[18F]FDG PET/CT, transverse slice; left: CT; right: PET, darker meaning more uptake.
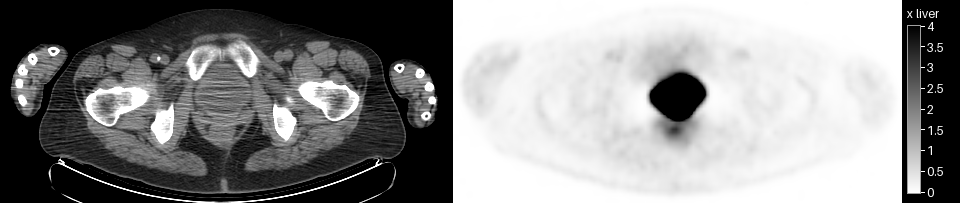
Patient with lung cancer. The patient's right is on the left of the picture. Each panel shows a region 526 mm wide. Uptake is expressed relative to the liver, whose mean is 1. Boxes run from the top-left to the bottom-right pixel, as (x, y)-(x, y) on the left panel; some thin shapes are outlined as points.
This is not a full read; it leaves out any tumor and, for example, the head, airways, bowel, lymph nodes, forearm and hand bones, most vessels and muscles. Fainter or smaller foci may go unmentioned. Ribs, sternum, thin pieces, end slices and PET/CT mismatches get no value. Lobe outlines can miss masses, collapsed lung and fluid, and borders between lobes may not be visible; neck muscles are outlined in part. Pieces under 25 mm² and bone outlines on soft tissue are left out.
Pelvis.
Structures:
- Urinary bladder: (194, 57)-(250, 106); peak above 4 times the liver's mean, the top of the scale
- Left femoral artery: (284, 50)-(292, 58)
- Right femoral artery: (151, 54)-(159, 62)
- Left femoral vein: (274, 51)-(284, 61)
- Right femoral vein: (160, 55)-(168, 63)
- Left gluteus maximus: (248, 124)-(350, 171); mean uptake 0.3 times the liver's
- Right gluteus maximus: outline (93, 126) (125, 133) (161, 151) (191, 156) (202, 163) (204, 171) (197, 175) (169, 171) (123, 158) (98, 140); mean uptake 0.4 times the liver's
- Left iliopsoas: (294, 54)-(320, 77); mean uptake 0.2 times the liver's
- Right iliopsoas: (124, 58)-(150, 80); mean uptake 0.3 times the liver's
- Left pubic bone: (225, 43)-(257, 76)
- Left ischium: (273, 104)-(295, 140); mean uptake 0.3 times the liver's
- Right pubic bone: (186, 46)-(217, 80)
- Right ischium: (151, 106)-(173, 143); mean uptake 0.5 times the liver's
- Left femur: (299, 80)-(358, 120); mean uptake 0.2 times the liver's
- Right femur: (86, 85)-(148, 125); mean uptake 0.3 times the liver's
Increased uptake in or close to the urinary bladder lies at (196, 70)-(253, 137); peak above 4 times the liver's mean, the top of the scale.